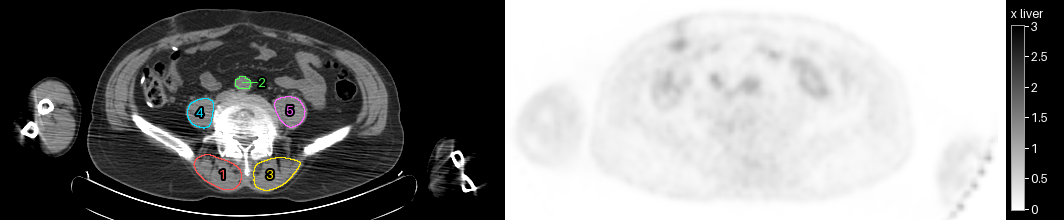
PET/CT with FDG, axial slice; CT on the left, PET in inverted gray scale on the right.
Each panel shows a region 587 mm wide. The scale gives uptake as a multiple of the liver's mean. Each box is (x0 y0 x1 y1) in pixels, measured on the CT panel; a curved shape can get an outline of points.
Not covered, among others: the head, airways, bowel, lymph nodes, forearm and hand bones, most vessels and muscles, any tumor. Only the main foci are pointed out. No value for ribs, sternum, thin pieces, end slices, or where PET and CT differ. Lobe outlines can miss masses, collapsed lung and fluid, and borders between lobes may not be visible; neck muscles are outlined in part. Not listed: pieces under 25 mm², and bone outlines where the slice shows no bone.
Lower abdomen, at the iliac crests.
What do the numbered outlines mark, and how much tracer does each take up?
1: right deep back muscles, mean uptake 0.3 times the liver's
2: aorta
3: left deep back muscles, mean uptake 0.3 times the liver's
4: right psoas, mean uptake 0.3 times the liver's
5: left psoas, mean uptake 0.2 times the liver's
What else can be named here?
Right gluteus medius: (148 141 160 147)
Left ilium: outline 347,127 347,133 340,140 313,153 305,153 305,148 317,139
Right ilium: outline 134,116 183,142 192,152 192,157 189,160 185,158 142,131 133,120; mean uptake 0.3 times the liver's
Vertebrae (parts of two levels): (204 109 279 155) and (226 147 241 157) and (244 147 249 158) and (251 148 265 158); mean uptake 0.3 times the liver's